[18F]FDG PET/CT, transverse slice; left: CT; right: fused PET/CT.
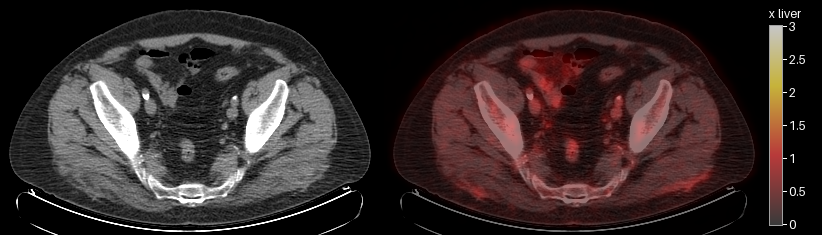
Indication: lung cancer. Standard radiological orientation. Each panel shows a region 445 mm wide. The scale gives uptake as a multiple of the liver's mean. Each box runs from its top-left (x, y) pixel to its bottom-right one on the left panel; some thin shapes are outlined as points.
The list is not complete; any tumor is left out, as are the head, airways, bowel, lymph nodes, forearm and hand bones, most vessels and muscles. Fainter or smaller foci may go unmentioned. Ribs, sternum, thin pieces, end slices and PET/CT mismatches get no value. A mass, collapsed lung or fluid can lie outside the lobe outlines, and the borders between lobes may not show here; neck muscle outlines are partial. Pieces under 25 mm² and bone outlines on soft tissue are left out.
Pelvis.
[{"structure": "left external iliac artery", "location": "(231, 96) to (237, 105)"}, {"structure": "right external iliac artery", "location": "(142, 89) to (148, 99)"}, {"structure": "left external iliac vein", "location": "(227, 105) to (237, 119)"}, {"structure": "right iliac vein", "location": "(145, 99) to (155, 114)"}, {"structure": "left gluteus maximus", "location": "(230, 146) to (328, 204)", "uptake": "mean uptake 0.3 times the liver's"}, {"structure": "right gluteus maximus", "location": "(52, 137) to (156, 209)", "uptake": "mean uptake 0.3 times the liver's"}, {"structure": "left gluteus medius", "location": "(268, 90) to (331, 156)", "uptake": "mean uptake 0.3 times the liver's"}, {"structure": "right gluteus medius", "location": "(50, 88) to (90, 144)", "uptake": "mean uptake 0.4 times the liver's"}, {"structure": "left gluteus minimus", "location": "outline (298, 86) (308, 90) (300, 115) (278, 139) (272, 141) (273, 134) (288, 112) (292, 92)", "uptake": "mean uptake 0.3 times the liver's"}, {"structure": "right gluteus minimus", "location": "outline (76, 82) (81, 82) (85, 87) (93, 112) (112, 137) (114, 144) (97, 136) (79, 113) (74, 93)", "uptake": "mean uptake 0.4 times the liver's"}, {"structure": "left iliopsoas", "location": "(241, 66) to (289, 112)", "uptake": "mean uptake 0.3 times the liver's"}, {"structure": "right iliopsoas", "location": "(89, 67) to (138, 111)", "uptake": "mean uptake 0.3 times the liver's"}, {"structure": "left ilium", "location": "(246, 80) to (287, 152) and (235, 170) to (243, 180)", "uptake": "mean uptake 0.5 times the liver's"}, {"structure": "right ilium", "location": "outline (95, 82) (102, 82) (110, 95) (131, 116) (138, 143) (136, 154) (140, 161) (139, 166) (145, 173) (144, 177) (137, 175) (128, 156) (101, 121) (90, 89)", "uptake": "mean uptake 0.6 times the liver's"}, {"structure": "sacrum", "location": "(148, 175) to (234, 202)", "uptake": "mean uptake 0.4 times the liver's"}]